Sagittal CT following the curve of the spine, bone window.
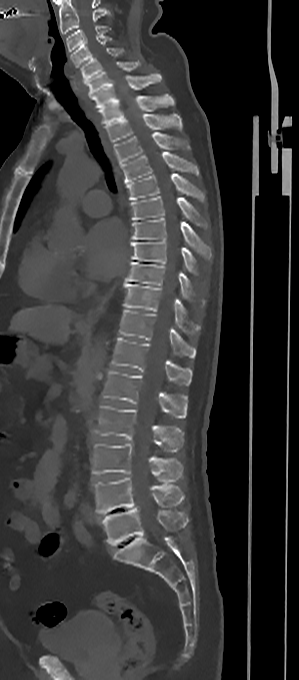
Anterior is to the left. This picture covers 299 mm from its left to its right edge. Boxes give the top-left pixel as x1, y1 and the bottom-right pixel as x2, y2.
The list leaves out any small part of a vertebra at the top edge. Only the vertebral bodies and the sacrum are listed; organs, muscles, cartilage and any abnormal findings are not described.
[{"structure": "C2", "location": "x1=59 y1=0 x2=79 y2=31 (cut by the top edge)"}, {"structure": "C3", "location": "x1=66 y1=28 x2=85 y2=47"}, {"structure": "C4", "location": "x1=72 y1=44 x2=90 y2=61"}, {"structure": "C5", "location": "x1=82 y1=58 x2=100 y2=75"}, {"structure": "C6", "location": "x1=88 y1=71 x2=108 y2=89"}, {"structure": "C7", "location": "x1=94 y1=84 x2=114 y2=105"}, {"structure": "T1", "location": "x1=103 y1=102 x2=122 y2=119"}, {"structure": "T2", "location": "x1=107 y1=119 x2=131 y2=137"}, {"structure": "T3", "location": "x1=115 y1=137 x2=141 y2=159"}, {"structure": "T4", "location": "x1=123 y1=156 x2=150 y2=179"}, {"structure": "T5", "location": "x1=130 y1=175 x2=156 y2=197"}, {"structure": "T6", "location": "x1=134 y1=196 x2=164 y2=217"}, {"structure": "T7", "location": "x1=135 y1=218 x2=166 y2=238"}, {"structure": "T8", "location": "x1=134 y1=240 x2=166 y2=260"}, {"structure": "T9", "location": "x1=130 y1=262 x2=164 y2=282"}, {"structure": "T10", "location": "x1=126 y1=282 x2=160 y2=307"}, {"structure": "T11", "location": "x1=120 y1=310 x2=155 y2=336"}, {"structure": "T12", "location": "x1=112 y1=338 x2=148 y2=367"}, {"structure": "L1", "location": "x1=104 y1=370 x2=142 y2=400"}, {"structure": "L2", "location": "x1=99 y1=405 x2=136 y2=435"}, {"structure": "L3", "location": "x1=92 y1=444 x2=131 y2=473"}, {"structure": "L4", "location": "x1=96 y1=478 x2=133 y2=511"}, {"structure": "L5", "location": "x1=105 y1=509 x2=142 y2=543"}, {"structure": "sacrum and coccyx", "location": "x1=114 y1=534 x2=195 y2=657"}]